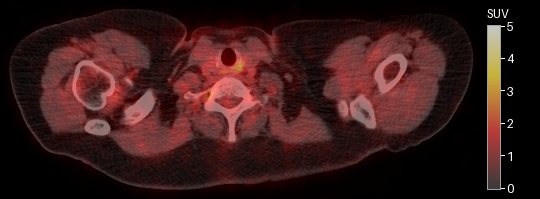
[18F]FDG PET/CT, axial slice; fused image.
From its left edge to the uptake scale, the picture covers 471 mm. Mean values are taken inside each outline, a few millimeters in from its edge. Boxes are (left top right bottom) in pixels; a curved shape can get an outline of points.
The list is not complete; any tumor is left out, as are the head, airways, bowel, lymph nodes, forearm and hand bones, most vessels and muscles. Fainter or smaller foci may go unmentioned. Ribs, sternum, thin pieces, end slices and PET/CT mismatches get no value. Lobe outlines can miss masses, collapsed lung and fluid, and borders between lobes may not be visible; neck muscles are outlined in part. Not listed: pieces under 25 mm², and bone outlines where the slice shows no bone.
Lower neck.
| Structure | Location | Uptake |
|---|---|---|
| left thyroid lobe | (245 54 250 66) | - |
| right thyroid lobe | (208 57 213 70) | - |
| left deep back muscles (part) | (238 111 263 136) | SUVmean 1.0 |
| right deep back muscles (part) | (193 112 223 134) | SUVmean 0.9 |
| left clavicle | (339 103 347 114) | - |
| right clavicle | (123 93 153 123) | SUVmean 0.9 |
| left humerus | (375 53 407 92) | SUVmean 1.0 |
| right humerus | (72 60 114 110) | SUVmean 0.9 |
| left scapula | (350 95 374 127) | SUVmean 0.6 |
| right scapula | (85 118 108 134) | SUVmean 0.5 |
| cervical vertebra | outline 223,78 234,78 246,88 252,87 253,90 248,92 252,97 266,95 262,105 256,102 235,118 232,141 226,115 204,105 209,99 209,90 197,99 184,96 187,92 199,93 | SUVmean 1.4 |